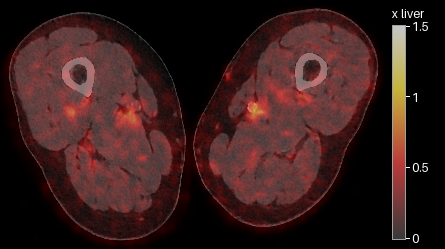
FDG PET/CT, axial slice; PET fused with CT.
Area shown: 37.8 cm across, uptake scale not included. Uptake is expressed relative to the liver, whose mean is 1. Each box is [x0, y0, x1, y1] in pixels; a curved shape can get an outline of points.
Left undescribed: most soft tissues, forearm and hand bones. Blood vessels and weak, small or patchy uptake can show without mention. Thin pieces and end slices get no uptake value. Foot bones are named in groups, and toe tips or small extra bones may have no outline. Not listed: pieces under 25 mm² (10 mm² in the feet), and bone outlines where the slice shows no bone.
The slice passes through the thighs.
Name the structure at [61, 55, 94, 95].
Right femur, mean uptake 0.2 times the liver's.
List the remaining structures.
Left femur: [295, 52, 327, 89]; mean uptake 0.2 times the liver's